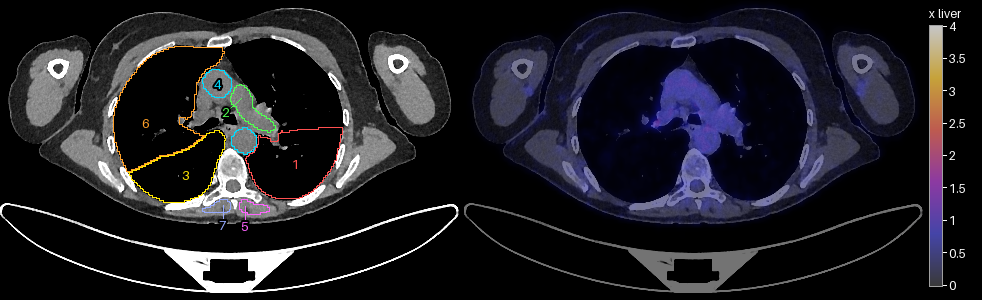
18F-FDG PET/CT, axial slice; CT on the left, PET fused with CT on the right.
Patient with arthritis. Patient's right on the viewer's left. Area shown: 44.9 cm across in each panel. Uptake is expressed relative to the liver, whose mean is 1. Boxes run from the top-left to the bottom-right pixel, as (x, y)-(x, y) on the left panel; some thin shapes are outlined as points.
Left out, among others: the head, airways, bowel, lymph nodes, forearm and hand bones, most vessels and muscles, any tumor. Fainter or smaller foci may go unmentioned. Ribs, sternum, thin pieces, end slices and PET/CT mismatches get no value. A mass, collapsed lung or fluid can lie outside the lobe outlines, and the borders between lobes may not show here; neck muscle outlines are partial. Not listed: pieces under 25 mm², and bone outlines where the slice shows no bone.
Chest.
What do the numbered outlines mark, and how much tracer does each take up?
1: left lower lobe, mean uptake 0.1 times the liver's
2: pulmonary artery, mean uptake 0.8 times the liver's
3: right lower lobe, mean uptake 0.1 times the liver's
4: aorta, mean uptake 0.8 times the liver's
5: left deep back muscles, mean uptake 0.4 times the liver's
6: right upper lobe, mean uptake 0.1 times the liver's
7: right deep back muscles
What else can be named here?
Left upper lobe: (226, 38)-(343, 131); mean uptake 0.1 times the liver's
Left humerus: (389, 54)-(408, 73); mean uptake 0.2 times the liver's
Right humerus: (48, 58)-(68, 77); mean uptake 0.2 times the liver's
Left scapula: (337, 158)-(359, 188)
Right scapula: (99, 163)-(124, 191)
Sternum: (207, 36)-(231, 47)
Vertebrae (parts of two levels): outline (228, 152) (241, 156) (247, 180) (242, 183) (229, 179) (224, 184) (225, 191) (247, 190) (252, 195) (257, 193) (259, 200) (242, 195) (215, 198) (210, 205) (203, 205) (203, 198) (220, 188) (218, 161) and (232, 201)-(237, 209); mean uptake 0.6 times the liver's
Right ribs: (137, 42)-(173, 66) and (108, 98)-(116, 115) and (108, 136)-(113, 152) and (120, 167)-(136, 191) and (165, 194)-(206, 209)
Left ribs: (271, 36)-(304, 50) and (328, 73)-(340, 89) and (342, 110)-(347, 124) and (336, 144)-(344, 167) and (288, 185)-(324, 206)